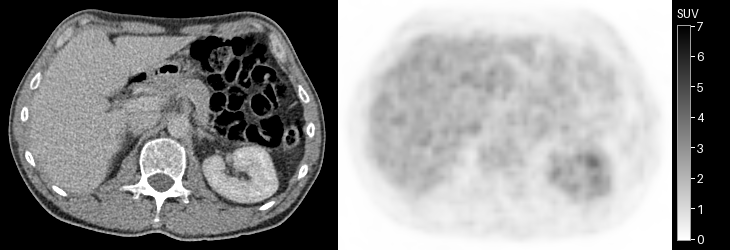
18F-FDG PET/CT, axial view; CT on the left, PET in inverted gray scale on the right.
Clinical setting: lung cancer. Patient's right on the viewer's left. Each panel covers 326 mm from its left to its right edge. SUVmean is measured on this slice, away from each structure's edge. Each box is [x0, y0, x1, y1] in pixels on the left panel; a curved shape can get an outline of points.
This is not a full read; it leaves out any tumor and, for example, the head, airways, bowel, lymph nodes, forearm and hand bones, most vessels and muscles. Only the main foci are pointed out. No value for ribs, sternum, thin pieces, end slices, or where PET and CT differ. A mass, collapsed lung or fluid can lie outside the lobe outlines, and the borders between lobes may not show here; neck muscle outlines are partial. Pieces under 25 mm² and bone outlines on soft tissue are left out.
Abdomen.
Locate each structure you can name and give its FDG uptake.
| Structure | Location | Uptake |
|---|---|---|
| left adrenal gland | [197, 128, 213, 139] | - |
| right adrenal gland | [131, 131, 140, 136] | - |
| left kidney | [203, 146, 277, 202] | SUVmean about 2.3, above the liver |
| liver | [29, 29, 193, 193] | SUVmean about 2.0 |
| pancreas | [164, 79, 210, 124] | SUVmean about 1.8, similar to the liver |
| stomach | [147, 59, 193, 85] | SUVmean about 1.9, similar to the liver |
| aorta | [167, 115, 190, 136] | SUVmean about 1.6, below the liver |
| inferior vena cava | [127, 111, 159, 130] | SUVmean about 1.9, similar to the liver |
| portal and splenic vein | [124, 95, 166, 110] | SUVmean about 1.8, similar to the liver |
| left deep back muscles | [164, 197, 246, 231] | SUVmean about 0.6 |
| right deep back muscles | [74, 194, 153, 225] | SUVmean about 0.6 |
| left psoas | [187, 157, 202, 185] | - |
| right psoas | [120, 154, 134, 179] | SUVmean about 0.7 |
| vertebra | [124, 139, 188, 221] | SUVmean about 1.7 |
| right ribs | [30, 72, 39, 88] and [21, 106, 26, 119] and [26, 151, 34, 164] and [52, 186, 65, 195] | - |
| left ribs | [298, 86, 308, 101] and [308, 123, 313, 136] and [298, 165, 307, 176] and [260, 202, 274, 208] | - |